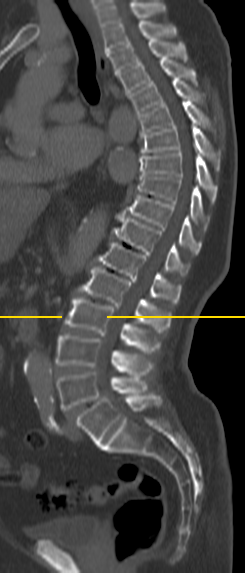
The yellow line on this side view shows where the following axial slice lies.
The line crosses the L2 vertebral body.
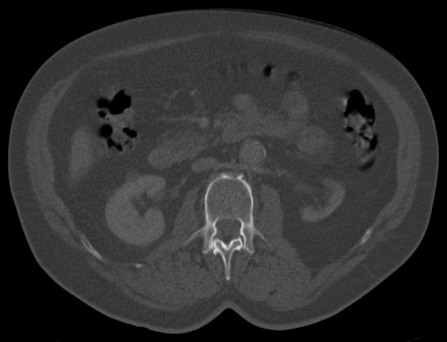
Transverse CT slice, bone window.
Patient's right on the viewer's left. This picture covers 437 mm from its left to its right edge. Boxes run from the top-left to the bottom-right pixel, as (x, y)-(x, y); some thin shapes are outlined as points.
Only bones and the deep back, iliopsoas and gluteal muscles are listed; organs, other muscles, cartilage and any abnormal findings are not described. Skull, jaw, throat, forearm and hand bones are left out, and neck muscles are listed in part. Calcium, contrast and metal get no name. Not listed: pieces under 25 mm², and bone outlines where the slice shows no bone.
| Structure | Location |
|---|---|
| part of L1 | (213, 237)-(241, 280) |
| L2 vertebra | (184, 173)-(265, 253) |
| left 11th rib | (361, 228)-(371, 243) |
| right 11th rib | (81, 234)-(100, 258) |
| left deep back muscles | (235, 250)-(306, 306) |
| right deep back muscles | (139, 251)-(220, 304) |
| left psoas | (259, 187)-(281, 236) |
| right psoas | (175, 191)-(197, 233) |